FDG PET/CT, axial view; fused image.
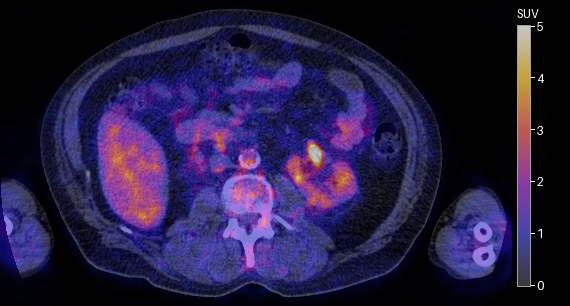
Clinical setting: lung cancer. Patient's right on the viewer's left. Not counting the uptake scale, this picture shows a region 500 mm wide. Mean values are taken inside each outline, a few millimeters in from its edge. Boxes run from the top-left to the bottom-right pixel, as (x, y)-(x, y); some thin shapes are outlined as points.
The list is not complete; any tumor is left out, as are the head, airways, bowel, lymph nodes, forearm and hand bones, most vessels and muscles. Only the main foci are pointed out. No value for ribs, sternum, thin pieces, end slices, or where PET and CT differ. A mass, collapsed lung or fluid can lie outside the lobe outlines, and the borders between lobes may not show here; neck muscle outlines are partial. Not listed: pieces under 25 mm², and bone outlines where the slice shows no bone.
The slice passes through the abdomen.
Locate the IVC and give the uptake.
At (209, 154)-(230, 171); mean SUV 1.3.
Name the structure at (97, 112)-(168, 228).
Liver, mean SUV 2.3.
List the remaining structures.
Right psoas muscle: (191, 186)-(217, 222); mean SUV 0.7
Left kidney: (289, 158)-(356, 207); mean SUV 2.5
Left psoas muscle: (274, 175)-(303, 219); mean SUV 0.8
Right rib: (120, 226)-(130, 231)
Vertebrae (parts of two levels): (223, 175)-(294, 236) and (223, 218)-(236, 237) and outline (258, 224) (267, 236) (261, 234) (251, 243) (254, 260) (253, 265) (248, 265) (243, 241) (231, 234) (235, 228) (239, 228) (250, 237); mean SUV 1.8
Right paraspinal muscles: (169, 234)-(240, 279); mean SUV 0.8
Left paraspinal muscles: (257, 232)-(322, 277); mean SUV 0.9
Aorta: (238, 149)-(259, 168); mean SUV 2.3
Pancreas: (198, 111)-(230, 125); mean SUV 1.1
Increased uptake in or close to the left kidney lies at (308, 145)-(320, 164); peak above the display maximum of SUV 5.